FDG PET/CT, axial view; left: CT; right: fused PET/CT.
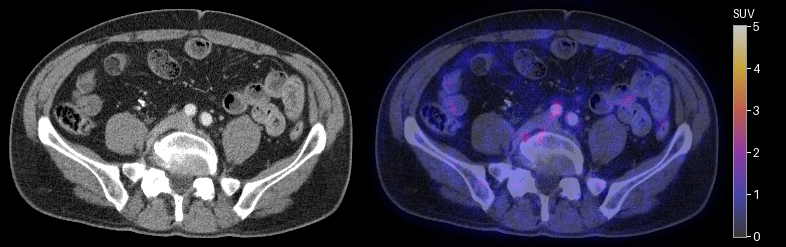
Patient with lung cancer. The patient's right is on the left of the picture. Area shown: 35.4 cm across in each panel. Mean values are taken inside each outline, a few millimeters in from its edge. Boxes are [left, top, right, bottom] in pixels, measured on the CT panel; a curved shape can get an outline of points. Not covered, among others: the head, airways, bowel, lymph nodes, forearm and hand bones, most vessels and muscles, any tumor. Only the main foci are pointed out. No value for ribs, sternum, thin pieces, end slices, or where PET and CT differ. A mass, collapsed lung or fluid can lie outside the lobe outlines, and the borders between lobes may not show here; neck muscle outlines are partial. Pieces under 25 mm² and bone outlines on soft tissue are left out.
Level of the iliac crests.
| Structure | Location | Uptake |
|---|---|---|
| left common iliac artery | [200, 112, 213, 125] | - |
| right common iliac artery | [184, 105, 196, 114] | - |
| left common iliac vein | [175, 117, 196, 131] | - |
| right iliac vein | [151, 114, 182, 136] | mean SUV 0.8 |
| left paraspinal muscles | [186, 202, 233, 230] | mean SUV 0.6 |
| right paraspinal muscles | [129, 192, 171, 227] | mean SUV 0.6 |
| left gluteus maximus | [268, 203, 287, 211] | - |
| right gluteus maximus | [74, 189, 100, 204] | - |
| left gluteus medius | outline 312,157 316,158 313,173 287,202 273,210 258,207 260,198 272,186 | mean SUV 0.5 |
| right gluteus medius | outline 47,149 54,149 90,172 99,183 100,196 95,197 67,177 47,157 | mean SUV 0.6 |
| left psoas muscle | [223, 117, 259, 160] | mean SUV 0.6 |
| right psoas muscle | [106, 114, 145, 151] | mean SUV 0.5 |
| right iliacus muscle | [72, 145, 100, 159] | - |
| left iliac bone | outline 318,121 324,126 324,148 312,154 296,170 269,185 259,195 250,213 241,219 234,206 244,185 287,168 300,153 312,126 | mean SUV 0.7 |
| right iliac bone | outline 41,115 48,118 60,139 74,151 103,165 116,166 119,181 128,195 120,210 107,199 103,186 88,168 50,144 44,144 38,136 | mean SUV 0.8 |
| sacrum | [123, 163, 162, 184] and [220, 177, 237, 194] and [194, 178, 213, 190] and [161, 163, 177, 168] | mean SUV 0.9 |
| vertebra | [155, 132, 217, 171] and [149, 178, 170, 196] and [197, 189, 205, 197] and [175, 195, 182, 219] | mean SUV 0.9 |